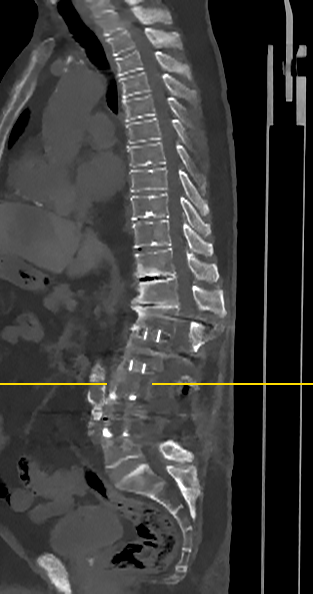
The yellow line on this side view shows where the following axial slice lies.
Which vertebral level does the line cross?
The line runs through the body of L3.
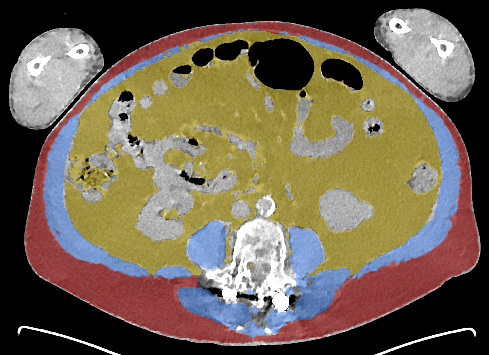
CT, axial slice, soft-tissue window, with three tissues tinted.
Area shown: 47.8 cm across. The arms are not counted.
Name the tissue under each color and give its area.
Red: subcutaneous fat, 217 cm²
Yellow: visceral fat, 459 cm²
Blue: skeletal muscle, 153 cm²